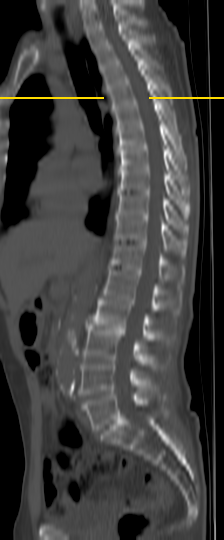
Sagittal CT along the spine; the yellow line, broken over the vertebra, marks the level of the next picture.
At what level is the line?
The line runs through the body of T5.
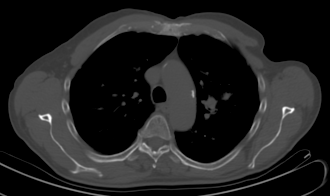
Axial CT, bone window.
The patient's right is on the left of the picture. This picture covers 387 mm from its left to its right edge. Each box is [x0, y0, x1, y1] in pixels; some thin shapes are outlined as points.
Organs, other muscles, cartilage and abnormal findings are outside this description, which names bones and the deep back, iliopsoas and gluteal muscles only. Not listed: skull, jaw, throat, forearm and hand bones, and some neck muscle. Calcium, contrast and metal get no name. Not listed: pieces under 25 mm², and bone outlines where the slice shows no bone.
The T5 vertebra is at [142, 115, 170, 139] and [139, 147, 168, 161]. Part of T6 at [141, 143, 150, 149] and [128, 155, 136, 160] and [158, 145, 167, 150] and [171, 157, 178, 161]. The left 3rd rib is at [258, 76, 264, 90]. The left 4th rib is at [259, 100, 265, 113]. Left 5th rib: [249, 121, 259, 138]. Left 6th rib: outline 170,142 185,157 201,164 211,164 236,149 239,151 217,168 202,169 183,163 172,152. The right 2nd rib is at [96, 30, 119, 48]. Right 3rd rib at [64, 79, 69, 91]. The right 4th rib is at [62, 101, 68, 114]. Right 5th rib: [68, 122, 77, 139]. Right 6th rib at outline 139,133 141,140 138,146 122,160 95,161 90,157 92,153 100,156 121,153 137,140. The sternum is at [155, 22, 183, 35]. Left scapula: outline 283,106 292,107 293,111 284,117 278,135 257,155 254,165 249,167 257,152 277,133. The right scapula is at outline 47,113 51,115 51,132 55,140 78,163 87,167 93,167 98,169 101,172 102,174 101,175 99,175 93,171 72,172 72,170 74,168 74,163 52,138 50,133 50,125 46,121 40,119 39,117 39,115. The left deep back muscles are at [159, 156, 182, 172]. Right deep back muscles at [129, 154, 151, 171].